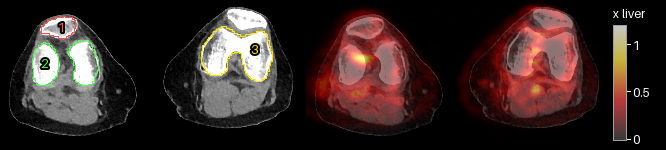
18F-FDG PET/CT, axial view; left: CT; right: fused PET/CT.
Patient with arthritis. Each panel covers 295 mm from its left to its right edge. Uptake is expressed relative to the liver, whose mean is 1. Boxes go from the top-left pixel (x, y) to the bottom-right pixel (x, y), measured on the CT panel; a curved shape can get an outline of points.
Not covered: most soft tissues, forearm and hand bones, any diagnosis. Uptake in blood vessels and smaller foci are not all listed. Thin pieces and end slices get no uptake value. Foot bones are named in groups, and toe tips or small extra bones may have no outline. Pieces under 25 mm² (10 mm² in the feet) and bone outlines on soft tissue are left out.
Knee region.
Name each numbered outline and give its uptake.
1: right kneecap, about 0.2 x liver
2: right femur, about 0.2 x liver
3: left femur, about 0.2 x liver
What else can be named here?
Left kneecap: (228, 8) to (266, 30); about 0.2 x liver